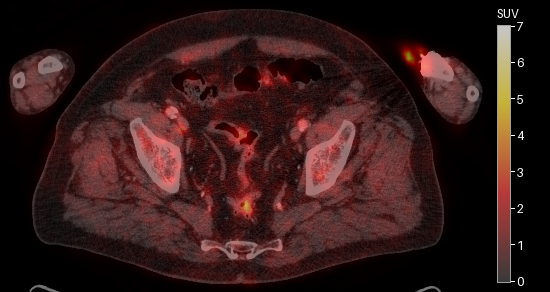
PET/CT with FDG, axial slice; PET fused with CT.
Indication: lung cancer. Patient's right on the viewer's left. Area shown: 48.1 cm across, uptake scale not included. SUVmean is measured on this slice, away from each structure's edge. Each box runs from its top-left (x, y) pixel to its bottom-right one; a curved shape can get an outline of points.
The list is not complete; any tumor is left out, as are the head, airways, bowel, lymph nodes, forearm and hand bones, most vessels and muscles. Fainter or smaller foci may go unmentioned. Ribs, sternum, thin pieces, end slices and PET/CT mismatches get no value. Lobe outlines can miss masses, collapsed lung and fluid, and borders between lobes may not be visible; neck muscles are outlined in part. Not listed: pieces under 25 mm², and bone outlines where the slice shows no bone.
The slice passes through the pelvis.
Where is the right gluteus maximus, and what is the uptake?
At (66, 198) to (199, 258); SUVmean 0.6.
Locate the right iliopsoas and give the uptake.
At (116, 104) to (179, 141); SUVmean 1.2.
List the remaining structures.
Right gluteus medius: (76, 139) to (128, 198); SUVmean 1.1
Left gluteus medius: (333, 131) to (409, 209); SUVmean 1.0
Sacrum: (202, 239) to (281, 258); SUVmean 0.9
Right ilium: (129, 119) to (181, 192); SUVmean 1.7
Right external iliac vein: (177, 116) to (189, 129)
Left iliopsoas: (306, 102) to (364, 144); SUVmean 1.2
Left ilium: (305, 121) to (355, 195); SUVmean 1.5
Right gluteus minimus: outline (108, 124) (118, 127) (125, 147) (150, 178) (152, 186) (140, 183) (117, 160) (103, 138) (103, 128); SUVmean 1.0
Left gluteus minimus: outline (363, 124) (372, 124) (375, 130) (369, 155) (353, 177) (336, 189) (356, 152); SUVmean 0.9
Right external iliac artery: (166, 107) to (176, 117)
Left external iliac vein: (290, 127) to (301, 140)
Left gluteus maximus: (282, 204) to (415, 260); SUVmean 0.8
Left external iliac artery: (299, 119) to (310, 130)